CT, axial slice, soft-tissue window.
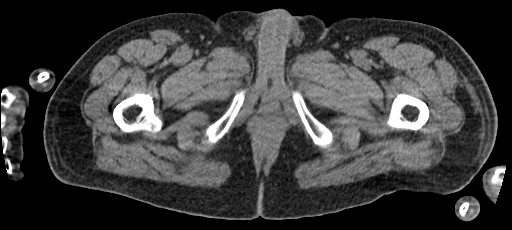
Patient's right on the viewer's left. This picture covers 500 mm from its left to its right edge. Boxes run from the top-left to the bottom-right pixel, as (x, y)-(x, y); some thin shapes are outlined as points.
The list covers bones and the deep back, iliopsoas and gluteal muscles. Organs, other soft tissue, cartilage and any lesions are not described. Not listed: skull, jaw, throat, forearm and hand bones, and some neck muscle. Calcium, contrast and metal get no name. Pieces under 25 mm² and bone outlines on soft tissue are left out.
Pelvic level.
On this slice:
Left ischiopubic ramus and ischium: outline (293, 92) (300, 93) (307, 111) (331, 132) (331, 141) (326, 146) (315, 143) (305, 128) (293, 100)
Right ischiopubic ramus and ischium: outline (241, 90) (244, 92) (243, 100) (228, 129) (212, 143) (207, 129) (226, 114) (236, 93)
Left femur: (387, 94)-(428, 129)
Right femur: (113, 93)-(161, 132)
Left gluteus maximus: (298, 140)-(436, 189)
Right gluteus maximus: (98, 140)-(227, 184)